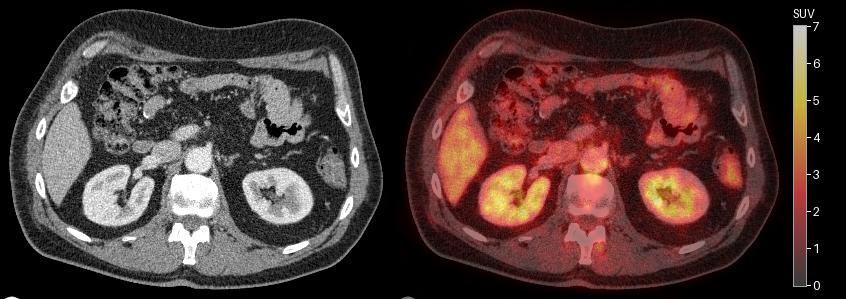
18F-FDG PET/CT, axial slice; CT on the left, PET fused with CT on the right.
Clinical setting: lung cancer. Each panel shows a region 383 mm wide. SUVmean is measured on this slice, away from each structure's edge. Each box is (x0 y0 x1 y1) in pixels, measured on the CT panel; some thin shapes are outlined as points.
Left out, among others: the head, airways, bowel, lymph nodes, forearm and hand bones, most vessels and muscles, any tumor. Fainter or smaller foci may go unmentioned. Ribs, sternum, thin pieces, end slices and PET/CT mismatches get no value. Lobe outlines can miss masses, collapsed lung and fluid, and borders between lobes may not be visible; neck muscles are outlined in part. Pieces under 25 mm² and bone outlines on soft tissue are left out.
The slice passes through the abdomen.
[{"structure": "left adrenal gland", "location": "(225 153 238 166)"}, {"structure": "left kidney", "location": "(242 168 312 223)", "uptake": "SUVmean 3.7, similar to the liver"}, {"structure": "right kidney", "location": "(82 165 153 224)", "uptake": "SUVmean 4.2, above the liver"}, {"structure": "liver", "location": "(42 102 90 204)", "uptake": "SUVmean 3.5"}, {"structure": "aorta", "location": "(185 147 210 172)", "uptake": "SUVmean 2.9, below the liver"}, {"structure": "inferior vena cava", "location": "(151 141 180 161)", "uptake": "SUVmean 2.5, below the liver"}, {"structure": "portal and splenic vein", "location": "(176 125 196 138)"}, {"structure": "left deep back muscles", "location": "(199 236 273 272)", "uptake": "SUVmean 1.2"}, {"structure": "right deep back muscles", "location": "(102 235 181 269)", "uptake": "SUVmean 1.1"}, {"structure": "left psoas", "location": "(221 211 227 223)"}, {"structure": "right psoas", "location": "(157 207 164 220)"}, {"structure": "vertebrae (parts of two levels)", "location": "(171 175 216 217) and (168 224 181 241) and (201 225 209 241) and (177 228 203 263)"}, {"structure": "right ribs", "location": "(62 81 76 101) and (37 118 46 137) and (36 173 44 195) and (67 228 89 240) and (122 236 133 240)"}, {"structure": "left ribs", "location": "(336 105 350 124) and (351 147 358 166) and (341 196 352 217) and (284 241 307 252)"}]
Increased uptake in or close to the left kidney lies at (254 185 259 192), (257 195 264 205) and (270 181 275 185); highest among them: peak SUV 6.1 in this picture. Increased uptake in or close to the right kidney lies at (102 198 106 207) and (124 209 130 215); highest among them: peak SUV 5.8 in this picture.